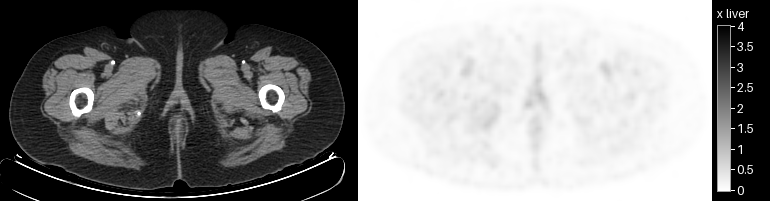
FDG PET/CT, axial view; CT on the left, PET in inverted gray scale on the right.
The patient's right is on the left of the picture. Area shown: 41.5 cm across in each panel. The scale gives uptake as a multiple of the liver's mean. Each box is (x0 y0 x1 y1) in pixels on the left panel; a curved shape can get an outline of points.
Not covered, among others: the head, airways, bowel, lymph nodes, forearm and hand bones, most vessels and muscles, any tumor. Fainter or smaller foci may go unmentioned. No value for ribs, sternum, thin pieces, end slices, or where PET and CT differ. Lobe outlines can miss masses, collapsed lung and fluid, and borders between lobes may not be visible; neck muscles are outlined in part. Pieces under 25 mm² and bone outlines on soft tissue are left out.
Upper thighs.
Anatomy and uptake:
Left gluteus maximus: (228 125 284 163); mean uptake 0.2 times the liver's
Right gluteus maximus: (65 128 138 166); mean uptake 0.2 times the liver's
Left femur: (259 84 284 111); mean uptake 0.3 times the liver's
Right femur: (69 87 93 116); mean uptake 0.4 times the liver's